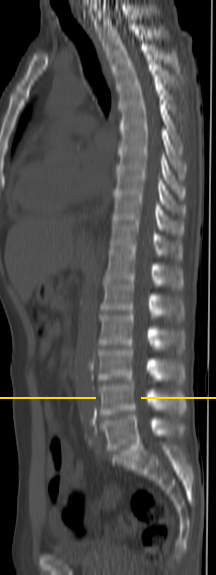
Sagittal CT along the spine; the yellow line, broken over the vertebra, marks the level of the next picture.
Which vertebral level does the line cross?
The line runs through the body of L4.
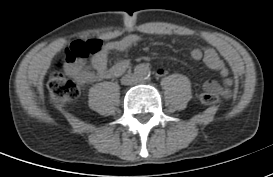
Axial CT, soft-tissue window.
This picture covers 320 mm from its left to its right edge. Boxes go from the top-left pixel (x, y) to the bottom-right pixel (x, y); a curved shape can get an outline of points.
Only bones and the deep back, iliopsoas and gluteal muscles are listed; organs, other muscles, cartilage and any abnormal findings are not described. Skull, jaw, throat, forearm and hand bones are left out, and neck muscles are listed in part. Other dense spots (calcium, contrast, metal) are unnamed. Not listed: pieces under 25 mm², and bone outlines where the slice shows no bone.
L4 at outline (139, 85) (154, 88) (160, 98) (161, 111) (166, 116) (177, 119) (167, 120) (163, 124) (158, 122) (149, 129) (145, 140) (146, 156) (140, 154) (142, 141) (137, 129) (127, 123) (112, 123) (125, 111) (124, 100) (127, 92). The left paraspinal muscles are at (149, 123) to (195, 156). Right paraspinal muscles: (90, 128) to (139, 158). Left psoas muscle: (161, 75) to (189, 111). The right psoas muscle is at (89, 82) to (120, 114).